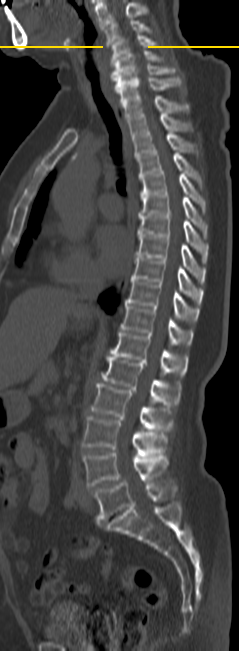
Sagittal CT along the spine; the yellow line, broken over the vertebra, marks the level of the next picture.
Level: C4.
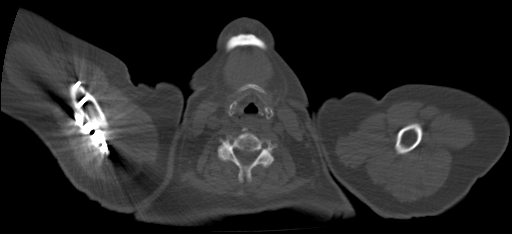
Transverse CT slice, bone window.
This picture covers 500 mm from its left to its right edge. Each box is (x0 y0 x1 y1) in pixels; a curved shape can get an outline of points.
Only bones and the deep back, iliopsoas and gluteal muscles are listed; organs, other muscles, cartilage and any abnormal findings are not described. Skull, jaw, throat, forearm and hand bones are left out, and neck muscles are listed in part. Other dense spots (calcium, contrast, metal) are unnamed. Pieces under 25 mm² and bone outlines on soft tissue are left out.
[{"structure": "C4", "location": "(218 132 276 182)"}, {"structure": "left humerus", "location": "(394 123 422 154)"}, {"structure": "right humerus", "location": "(71 81 110 141)"}, {"structure": "left paraspinal muscles (part)", "location": "(252 169 271 187)"}, {"structure": "right paraspinal muscles (part)", "location": "(215 172 228 181)"}]